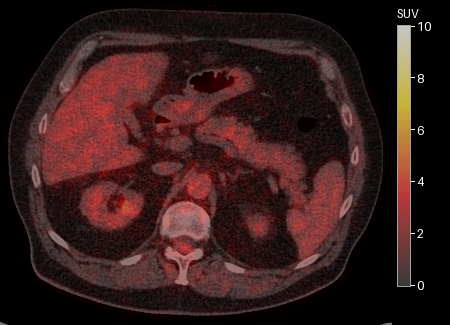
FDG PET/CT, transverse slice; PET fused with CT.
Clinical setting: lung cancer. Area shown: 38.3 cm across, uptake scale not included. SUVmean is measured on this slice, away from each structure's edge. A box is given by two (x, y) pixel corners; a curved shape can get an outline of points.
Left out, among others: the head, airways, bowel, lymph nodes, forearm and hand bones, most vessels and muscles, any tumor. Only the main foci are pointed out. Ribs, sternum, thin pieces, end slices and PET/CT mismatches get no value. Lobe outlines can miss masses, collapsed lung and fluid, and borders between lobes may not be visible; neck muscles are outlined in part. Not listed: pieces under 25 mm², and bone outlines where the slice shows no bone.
Abdominal level.
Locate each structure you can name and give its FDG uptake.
[{"structure": "left adrenal gland", "location": "(230, 168)-(250, 179)"}, {"structure": "gallbladder", "location": "(123, 109)-(136, 128)"}, {"structure": "left kidney", "location": "(245, 212)-(269, 236)", "uptake": "SUVmean 2.1"}, {"structure": "right kidney", "location": "(79, 182)-(142, 228)", "uptake": "SUVmean 2.6"}, {"structure": "liver", "location": "(42, 52)-(169, 184)", "uptake": "SUVmean 2.4"}, {"structure": "pancreas", "location": "outline (213, 116) (235, 117) (237, 122) (252, 128) (257, 142) (292, 146) (306, 165) (298, 201) (291, 198) (275, 168) (270, 165) (257, 167) (239, 158) (229, 139) (215, 133) (205, 136) (202, 141) (197, 139) (194, 135) (197, 126)", "uptake": "SUVmean 2.0"}, {"structure": "spleen", "location": "(287, 162)-(344, 258)", "uptake": "SUVmean 2.1"}, {"structure": "stomach", "location": "(156, 66)-(252, 122)", "uptake": "SUVmean 1.6"}, {"structure": "aorta", "location": "(187, 174)-(210, 198)", "uptake": "SUVmean 2.7"}, {"structure": "inferior vena cava", "location": "(151, 162)-(179, 175)", "uptake": "SUVmean 1.5"}, {"structure": "portal and splenic vein", "location": "(203, 136)-(235, 156) and (168, 136)-(192, 150)", "uptake": "SUVmean 1.3"}, {"structure": "left deep back muscles", "location": "(190, 262)-(273, 296)", "uptake": "SUVmean 1.1"}, {"structure": "right deep back muscles", "location": "(85, 259)-(175, 285)", "uptake": "SUVmean 0.9"}, {"structure": "vertebrae (parts of two levels)", "location": "(162, 202)-(209, 238) and (165, 246)-(172, 256) and (196, 248)-(202, 255) and (168, 253)-(199, 284)"}, {"structure": "right ribs", "location": "(39, 114)-(45, 131) and (31, 165)-(39, 185) and (48, 231)-(67, 247) and (119, 256)-(140, 264)"}, {"structure": "left ribs", "location": "(342, 106)-(350, 124) and (351, 146)-(358, 164) and (340, 194)-(352, 216) and (296, 254)-(319, 267) and (225, 263)-(244, 272)"}]
Increased uptake in or close to the right kidney lies at (121, 202)-(129, 210); peak SUV 5.1 in this picture.